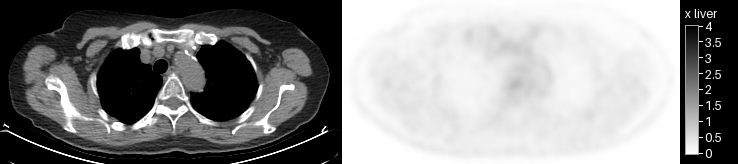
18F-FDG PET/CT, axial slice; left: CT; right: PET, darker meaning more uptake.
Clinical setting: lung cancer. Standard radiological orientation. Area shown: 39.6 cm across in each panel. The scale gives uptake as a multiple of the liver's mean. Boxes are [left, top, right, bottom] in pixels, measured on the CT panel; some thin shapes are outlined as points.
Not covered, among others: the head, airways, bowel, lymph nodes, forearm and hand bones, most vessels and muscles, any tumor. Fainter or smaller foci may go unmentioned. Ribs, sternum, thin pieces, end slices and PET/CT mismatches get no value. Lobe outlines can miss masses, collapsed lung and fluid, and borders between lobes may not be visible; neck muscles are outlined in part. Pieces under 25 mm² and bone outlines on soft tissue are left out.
Thoracic level.
The upper lobe of the left lung is at [191, 41, 257, 120], about 0.2 x liver. Upper lobe of the right lung, [96, 48, 161, 123], about 0.2 x liver. Aorta at [176, 56, 204, 91]. The left paraspinal muscles are at [177, 115, 201, 133], about 0.3 x liver. Right paraspinal muscles [146, 116, 170, 134]: about 0.4 x liver. The left clavicle is at [188, 42, 194, 47]. The right clavicle is at [141, 34, 152, 45]. The left scapula is at outline 284,84 291,84 293,88 281,93 277,107 267,119 267,122 274,128 273,130 265,132 262,125 257,124 252,127 252,124 247,124 239,127 235,132 233,131 242,123 255,122 263,118 276,105 280,87. Right scapula outline 50,76 56,76 62,81 70,101 82,115 105,119 109,130 99,120 75,117 70,120 74,131 66,129 61,95 46,84: about 0.4 x liver. The sternum is at [150, 29, 189, 42]. Vertebrae (parts of two levels), [160, 76, 185, 100] and outline 184,106 187,110 175,120 174,125 165,114 158,111 159,109 163,110 166,108 175,111 and [159, 106, 165, 109] and [149, 118, 156, 124], about 0.8 x liver. The right ribs are at [118, 38, 131, 49] and [92, 77, 97, 94] and [134, 100, 158, 128] and [99, 110, 106, 119] and [113, 123, 123, 129]. Left ribs: [248, 56, 256, 70] and [256, 86, 261, 98] and [188, 104, 213, 124] and [240, 108, 252, 121].